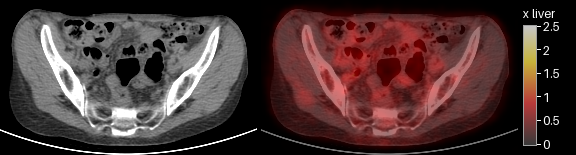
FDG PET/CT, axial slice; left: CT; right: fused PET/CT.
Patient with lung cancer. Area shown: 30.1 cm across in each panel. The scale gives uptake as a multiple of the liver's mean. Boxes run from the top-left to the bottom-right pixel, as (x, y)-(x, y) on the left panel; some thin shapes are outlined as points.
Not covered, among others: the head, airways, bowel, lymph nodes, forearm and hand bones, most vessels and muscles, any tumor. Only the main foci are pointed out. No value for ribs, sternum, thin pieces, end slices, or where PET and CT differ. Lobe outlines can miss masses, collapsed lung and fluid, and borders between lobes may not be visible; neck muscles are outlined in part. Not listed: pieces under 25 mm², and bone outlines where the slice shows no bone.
The slice passes through the pelvis.
[{"structure": "left iliac artery", "location": "(166, 54)-(173, 62)"}, {"structure": "right iliac artery", "location": "(74, 52)-(85, 62)"}, {"structure": "left iliac vein", "location": "(167, 62)-(177, 72)"}, {"structure": "right iliac vein", "location": "(78, 61)-(86, 69)"}, {"structure": "left gluteus maximus", "location": "outline (223, 88) (227, 90) (227, 95) (214, 110) (170, 129) (160, 130) (163, 123) (184, 112) (194, 102)", "uptake": "mean uptake 0.3 times the liver's"}, {"structure": "right gluteus maximus", "location": "outline (31, 84) (80, 115) (89, 125) (90, 131) (82, 130) (41, 108) (32, 95)", "uptake": "mean uptake 0.4 times the liver's"}, {"structure": "left gluteus medius", "location": "outline (232, 33) (241, 42) (241, 58) (234, 78) (226, 86) (195, 96) (196, 90) (223, 61)", "uptake": "mean uptake 0.3 times the liver's"}, {"structure": "right gluteus medius", "location": "outline (23, 25) (28, 28) (29, 44) (34, 58) (58, 86) (58, 93) (28, 79) (22, 71) (17, 55) (16, 34)", "uptake": "mean uptake 0.3 times the liver's"}, {"structure": "left gluteus minimus", "location": "outline (223, 30) (231, 32) (224, 57) (216, 69) (204, 78) (202, 76) (215, 55) (218, 37)", "uptake": "mean uptake 0.3 times the liver's"}, {"structure": "right gluteus minimus", "location": "outline (33, 24) (37, 27) (40, 47) (51, 72) (41, 65) (33, 50) (30, 39)"}, {"structure": "left iliopsoas", "location": "outline (211, 25) (214, 25) (214, 29) (199, 58) (193, 66) (183, 68) (172, 54) (173, 47) (182, 45) (187, 51) (190, 50) (203, 38)", "uptake": "mean uptake 0.4 times the liver's"}, {"structure": "right iliopsoas", "location": "outline (44, 17) (49, 19) (63, 40) (73, 47) (74, 56) (70, 63) (66, 62) (58, 52) (50, 29) (43, 20)", "uptake": "mean uptake 0.4 times the liver's"}, {"structure": "left ilium", "location": "outline (218, 27) (218, 38) (210, 63) (189, 95) (167, 114) (166, 102) (173, 83) (201, 58) (212, 33)", "uptake": "mean uptake 0.5 times the liver's"}, {"structure": "right ilium", "location": "outline (43, 25) (48, 27) (56, 51) (70, 67) (82, 88) (82, 111) (63, 91) (44, 52) (41, 43)", "uptake": "mean uptake 0.6 times the liver's"}, {"structure": "sacrum", "location": "(84, 100)-(165, 135)", "uptake": "mean uptake 0.5 times the liver's"}]